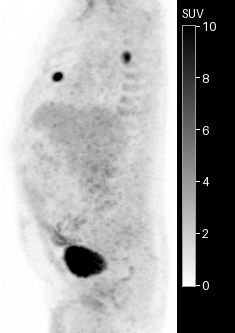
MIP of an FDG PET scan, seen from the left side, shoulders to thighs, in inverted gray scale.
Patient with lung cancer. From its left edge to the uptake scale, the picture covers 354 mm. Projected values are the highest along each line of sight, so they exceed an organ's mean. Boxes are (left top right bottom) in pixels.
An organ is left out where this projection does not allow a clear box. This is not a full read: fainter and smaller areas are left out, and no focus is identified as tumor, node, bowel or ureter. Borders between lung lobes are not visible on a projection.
Bladder, (60 244 109 281), peak above the display maximum of SUV 10. The kidney region is at (73 149 111 200), SUV up to 4.9 here.
There is a focus of increased uptake at the level of the chest (peak above the display maximum of SUV 10), at (50 71 64 83). There is a focus of increased uptake at the level of the chest (peak above the display maximum of SUV 10), at (118 49 132 65). A focus of increased uptake lies at the level of the lower neck, at (81 0 94 17); SUV up to 4.8 here. There is a focus of increased uptake at the level of the lower neck (SUV up to 3.7 here), at (105 0 115 12).
Further areas of uptake project over the abdomen or pelvis at (52 229 67 246), (93 300 102 308), (56 223 61 233), (73 223 78 230) and (67 241 76 245); highest among them: SUV up to 6.2 here.